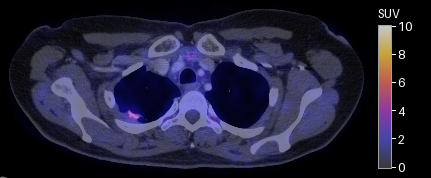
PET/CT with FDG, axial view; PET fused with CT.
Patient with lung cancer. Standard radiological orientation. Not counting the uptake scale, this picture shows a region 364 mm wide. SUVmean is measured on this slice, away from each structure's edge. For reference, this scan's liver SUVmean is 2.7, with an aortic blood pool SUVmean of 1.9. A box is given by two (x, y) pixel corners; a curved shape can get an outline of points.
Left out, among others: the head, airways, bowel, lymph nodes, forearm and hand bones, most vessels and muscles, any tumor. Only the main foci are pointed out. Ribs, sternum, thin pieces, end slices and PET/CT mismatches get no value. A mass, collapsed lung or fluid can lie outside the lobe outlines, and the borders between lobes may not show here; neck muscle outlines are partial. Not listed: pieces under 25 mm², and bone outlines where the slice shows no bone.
Chest.
Upper lobe of the left lung (205, 63)-(267, 126): mean SUV 0.6, well below the liver. Upper lobe of the right lung, (131, 76)-(176, 119), mean SUV 0.7, well below the liver. The left paraspinal muscles are at (196, 129)-(220, 147), mean SUV 0.9. Right paraspinal muscles (156, 126)-(187, 145): mean SUV 0.9. Left clavicle, (198, 35)-(224, 54), mean SUV 0.5. Right clavicle, (148, 36)-(178, 56), mean SUV 0.7. Left scapula outline (315, 88) (319, 88) (321, 93) (305, 108) (288, 137) (289, 146) (280, 151) (275, 142) (267, 141) (253, 152) (252, 147) (257, 142) (282, 133) (293, 123) (303, 95): mean SUV 1.0. The right scapula is at outline (64, 77) (70, 80) (89, 112) (98, 120) (86, 119) (83, 122) (90, 141) (83, 138) (72, 116) (70, 103) (51, 89) (56, 80), mean SUV 0.9. The vertebra is at outline (188, 92) (203, 95) (206, 116) (220, 126) (220, 133) (211, 126) (201, 125) (190, 130) (181, 123) (173, 123) (162, 130) (162, 124) (179, 113) (179, 103). The right ribs are at (122, 63)-(141, 74) and (105, 92)-(114, 106) and (166, 103)-(176, 115) and (116, 119)-(161, 133). Left ribs: (235, 55)-(257, 70) and (268, 89)-(277, 105) and (209, 107)-(213, 114) and (220, 121)-(261, 137).